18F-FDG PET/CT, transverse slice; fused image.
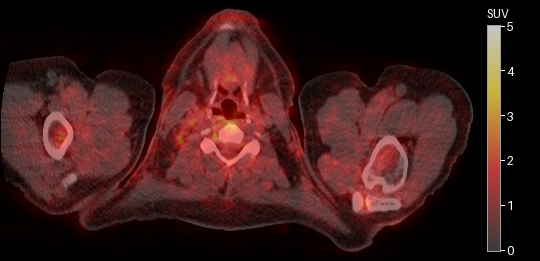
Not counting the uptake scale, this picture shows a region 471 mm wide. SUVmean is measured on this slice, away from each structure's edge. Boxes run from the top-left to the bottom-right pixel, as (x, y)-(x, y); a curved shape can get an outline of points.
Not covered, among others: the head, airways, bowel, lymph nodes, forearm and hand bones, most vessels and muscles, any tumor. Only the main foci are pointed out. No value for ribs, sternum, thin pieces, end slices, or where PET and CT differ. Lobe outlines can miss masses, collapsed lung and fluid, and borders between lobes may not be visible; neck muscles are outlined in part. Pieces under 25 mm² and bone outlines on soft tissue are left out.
The slice passes through the middle of the neck.
Left clavicle: (352, 192)-(363, 210). Left humerus (362, 135)-(407, 195): SUVmean 1.1. Right humerus (43, 111)-(72, 160): SUVmean 1.4. The left scapula is at (365, 191)-(400, 210), SUVmean 1.0. Right scapula at (63, 175)-(75, 186). Cervical vertebrae (parts of two levels) (218, 124)-(242, 142) and (201, 129)-(210, 134) and outline (204, 138) (210, 139) (219, 154) (228, 161) (236, 158) (254, 139) (259, 144) (259, 151) (254, 155) (246, 152) (228, 165) (216, 152) (203, 151) (200, 144): SUVmean 2.0.